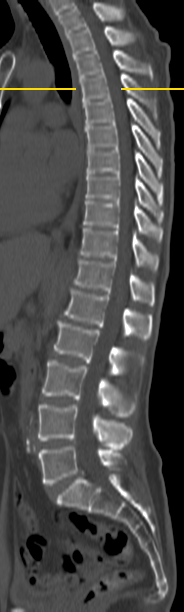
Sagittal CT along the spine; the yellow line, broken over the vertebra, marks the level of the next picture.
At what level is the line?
The slice is at T5.
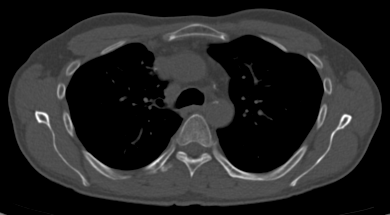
CT, axial slice, bone window.
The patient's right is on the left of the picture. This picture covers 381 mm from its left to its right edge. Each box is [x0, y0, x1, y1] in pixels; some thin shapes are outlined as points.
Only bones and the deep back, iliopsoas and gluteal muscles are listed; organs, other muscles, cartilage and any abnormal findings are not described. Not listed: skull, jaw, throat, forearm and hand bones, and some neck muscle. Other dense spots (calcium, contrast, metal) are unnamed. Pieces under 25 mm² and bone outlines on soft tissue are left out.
The T5 vertebra is at [177, 114, 211, 146] and [177, 154, 211, 176]. Part of T6 at [161, 164, 170, 170]. The left rib 2 is at [261, 37, 287, 51]. The left rib 3 is at [308, 54, 322, 68]. The left rib 4 is at [323, 78, 331, 94]. Left rib 5: [317, 104, 325, 128]. Left rib 6: outline 215,142 217,150 235,168 257,175 276,171 301,147 305,146 305,150 293,167 276,179 243,179 230,175 216,159 211,151. Right rib 2: [100, 41, 123, 54]. Right rib 3 at [66, 61, 79, 74]. Right rib 4 at [57, 84, 65, 99]. Right rib 5 at [63, 112, 73, 136]. Right rib 6: outline 84,152 88,152 115,174 130,177 112,179 106,176 92,165 and outline 174,140 176,146 166,161 154,173 148,173 146,166 163,154. Sternum at [169, 23, 224, 38]. The left scapula is at outline 345,113 351,116 349,123 334,134 328,151 320,161 292,185 292,181 307,170 327,149 330,135. Right scapula: outline 36,111 43,111 48,115 58,151 84,177 86,184 57,153 53,145 52,134 45,124 36,120. Left paraspinal muscles at [197, 164, 230, 190]. Right paraspinal muscles: [154, 163, 187, 188].